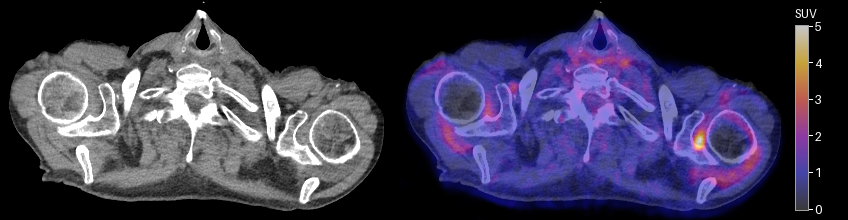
PET/CT with FDG, axial slice; left: CT; right: fused PET/CT.
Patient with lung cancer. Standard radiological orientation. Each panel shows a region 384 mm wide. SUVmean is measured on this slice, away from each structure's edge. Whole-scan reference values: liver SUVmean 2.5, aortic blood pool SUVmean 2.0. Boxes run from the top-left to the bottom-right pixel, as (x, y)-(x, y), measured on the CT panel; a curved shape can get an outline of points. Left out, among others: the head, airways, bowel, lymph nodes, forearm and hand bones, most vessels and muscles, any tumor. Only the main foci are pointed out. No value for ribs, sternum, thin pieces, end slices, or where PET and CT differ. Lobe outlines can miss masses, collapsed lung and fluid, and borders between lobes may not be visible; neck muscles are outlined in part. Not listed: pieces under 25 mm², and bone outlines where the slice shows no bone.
Lower neck and top of the chest.
On this slice:
- Right lobe of the thyroid: (176, 45)-(181, 54)
- Left paraspinal muscles: (197, 127)-(225, 165); mean SUV 1.1
- Right paraspinal muscles: (157, 120)-(187, 158); mean SUV 1.1
- Left clavicle: (263, 85)-(279, 140); mean SUV 0.7
- Right clavicle: (122, 70)-(138, 115); mean SUV 0.9
- Left humerus: (309, 110)-(359, 163); mean SUV 0.8
- Right humerus: (39, 72)-(87, 126); mean SUV 0.5
- Left scapula: (276, 113)-(321, 164) and (300, 177)-(319, 202); mean SUV 1.1
- Right scapula: outline (102, 86) (108, 86) (114, 94) (119, 124) (114, 132) (91, 137) (85, 142) (92, 173) (91, 181) (87, 182) (76, 155) (80, 140) (61, 134) (56, 127) (70, 125) (83, 116) (99, 116) (104, 107) (100, 93); mean SUV 1.1
- Vertebrae (parts of three levels): (176, 64)-(210, 81) and outline (205, 81) (211, 88) (209, 98) (197, 92) (188, 92) (183, 97) (191, 114) (196, 117) (202, 111) (202, 120) (192, 134) (188, 122) (176, 113) (175, 107) (158, 98) (171, 93) (178, 84) and (203, 105)-(225, 125) and (157, 109)-(177, 122) and (186, 152)-(191, 161); mean SUV 1.4
- Right ribs: (140, 86)-(166, 98) and (144, 110)-(160, 119)
- Left ribs: (221, 84)-(258, 110) and outline (221, 106) (262, 136) (254, 140) (246, 138) (227, 117)
A focus of increased uptake lies at the level of the lower neck, 11 cm left of the midline, next to the left scapula and the left humerus, at (298, 133)-(306, 146); peak above the display maximum of SUV 5.